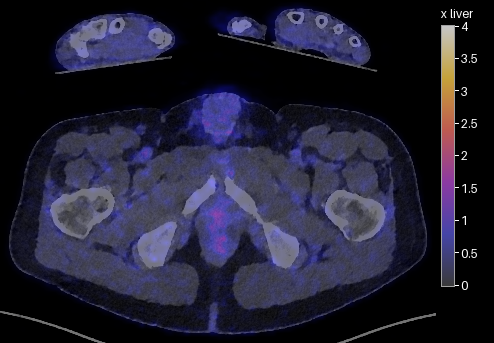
18F-FDG PET/CT, transverse slice; PET fused with CT.
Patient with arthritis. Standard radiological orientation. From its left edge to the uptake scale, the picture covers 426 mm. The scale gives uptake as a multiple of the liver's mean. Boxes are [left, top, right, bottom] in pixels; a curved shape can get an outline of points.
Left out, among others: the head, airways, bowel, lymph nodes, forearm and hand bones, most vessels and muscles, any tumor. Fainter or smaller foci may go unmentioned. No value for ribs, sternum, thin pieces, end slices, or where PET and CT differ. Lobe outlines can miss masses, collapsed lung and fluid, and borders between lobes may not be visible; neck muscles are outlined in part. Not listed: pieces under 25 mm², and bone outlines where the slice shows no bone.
Pelvis.
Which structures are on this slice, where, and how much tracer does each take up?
Anatomy and uptake:
- Left gluteus maximus: [237, 238, 390, 307]; about 0.2 x liver
- Right gluteus maximus: [40, 232, 196, 302]; about 0.2 x liver
- Left iliopsoas muscle: [315, 164, 337, 191]; about 0.2 x liver
- Right iliopsoas muscle: [103, 161, 128, 188]; about 0.2 x liver
- Left ischiopubic ramus and ischium: outline 227,179 253,200 265,222 297,240 298,253 289,267 273,262 264,232 227,192; about 0.3 x liver
- Right ischiopubic ramus and ischium: outline 211,179 212,192 178,226 164,261 157,267 145,265 139,255 139,239 177,219 188,197; about 0.4 x liver
- Left femur: [325, 189, 384, 241]; about 0.1 x liver
- Right femur: [52, 186, 114, 238]; about 0.1 x liver